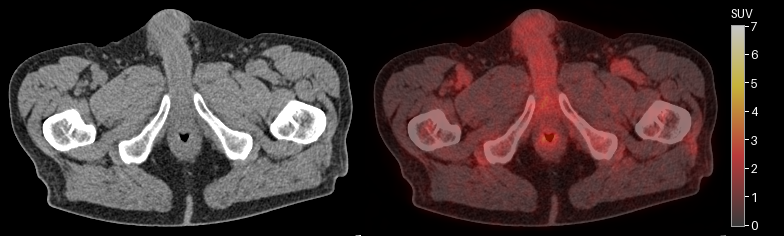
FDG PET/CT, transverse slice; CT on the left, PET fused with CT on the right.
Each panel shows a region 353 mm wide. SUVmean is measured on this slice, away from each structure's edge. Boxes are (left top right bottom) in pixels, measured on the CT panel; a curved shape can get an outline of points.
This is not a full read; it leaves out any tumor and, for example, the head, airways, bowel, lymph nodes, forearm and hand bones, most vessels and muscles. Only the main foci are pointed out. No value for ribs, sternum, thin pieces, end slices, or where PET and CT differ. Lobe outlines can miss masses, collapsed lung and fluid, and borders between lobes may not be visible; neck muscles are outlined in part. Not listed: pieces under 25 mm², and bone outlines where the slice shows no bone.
Pelvis.
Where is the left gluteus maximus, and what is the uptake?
At (207 148 327 207); SUVmean 0.7.
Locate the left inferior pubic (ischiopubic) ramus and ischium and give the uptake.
Outline 194,92 200,94 210,113 227,128 250,135 252,144 243,159 227,156 221,142 197,111; SUVmean 1.6.
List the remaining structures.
Left femur: (271 100 326 143); SUVmean 1.1
Left iliopsoas: (273 89 290 104)
Right gluteus maximus: (64 165 169 208); SUVmean 0.7
Right inferior pubic (ischiopubic) ramus and ischium: outline 164,95 169,95 169,108 149,153 141,162 125,162 119,143 133,139 153,121; SUVmean 1.4
Right femur: (43 109 94 150); SUVmean 1.0